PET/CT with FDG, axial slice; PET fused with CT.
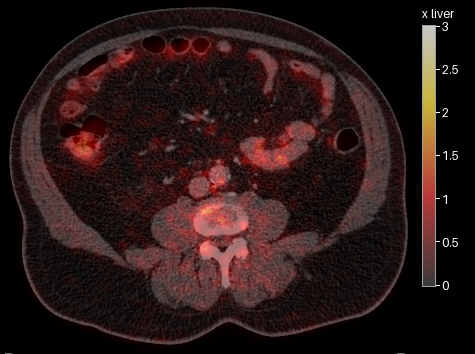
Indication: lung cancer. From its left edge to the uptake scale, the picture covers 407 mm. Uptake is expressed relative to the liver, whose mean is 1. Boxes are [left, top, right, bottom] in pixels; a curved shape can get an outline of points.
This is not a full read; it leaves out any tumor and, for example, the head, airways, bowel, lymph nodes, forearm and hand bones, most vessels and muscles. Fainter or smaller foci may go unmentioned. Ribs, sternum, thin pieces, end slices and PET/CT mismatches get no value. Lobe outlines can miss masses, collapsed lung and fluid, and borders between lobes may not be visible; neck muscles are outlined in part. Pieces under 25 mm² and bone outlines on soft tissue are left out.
The slice passes through the abdomen.
Aorta [208, 166, 229, 183]: mean uptake 0.6 times the liver's. Inferior vena cava, [188, 177, 209, 196], mean uptake 0.5 times the liver's. The left deep back muscles are at [231, 251, 290, 304], mean uptake 0.4 times the liver's. Right deep back muscles, [153, 258, 218, 307], mean uptake 0.3 times the liver's. Left psoas, [244, 194, 286, 237], mean uptake 0.4 times the liver's. Right psoas, [153, 198, 193, 245], mean uptake 0.4 times the liver's. Vertebrae (parts of two levels): outline 198,215 201,215 207,231 235,228 241,223 242,218 246,218 247,223 246,227 233,233 204,234 194,227 194,220 and [234, 238, 246, 257] and [201, 241, 207, 257] and outline 234,243 240,244 240,251 238,255 233,254 227,263 225,287 222,284 221,263 213,256 204,256 205,248 212,246 224,254.